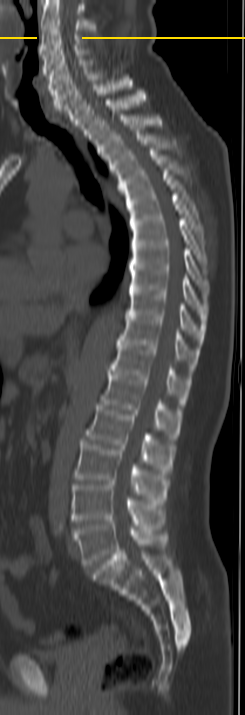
Sagittal CT along the spine; the yellow line, broken over the vertebra, marks the level of the next picture.
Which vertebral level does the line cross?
Level: C3.
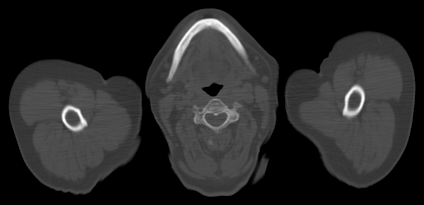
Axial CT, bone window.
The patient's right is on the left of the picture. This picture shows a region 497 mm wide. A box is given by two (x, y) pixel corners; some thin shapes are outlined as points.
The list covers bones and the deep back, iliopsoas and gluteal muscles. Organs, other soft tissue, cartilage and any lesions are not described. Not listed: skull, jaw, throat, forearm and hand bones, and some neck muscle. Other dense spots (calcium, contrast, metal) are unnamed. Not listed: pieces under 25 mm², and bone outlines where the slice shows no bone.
C3 at (192, 99)-(241, 133). Left humerus: (343, 85)-(364, 118). The right humerus is at (62, 105)-(86, 133).